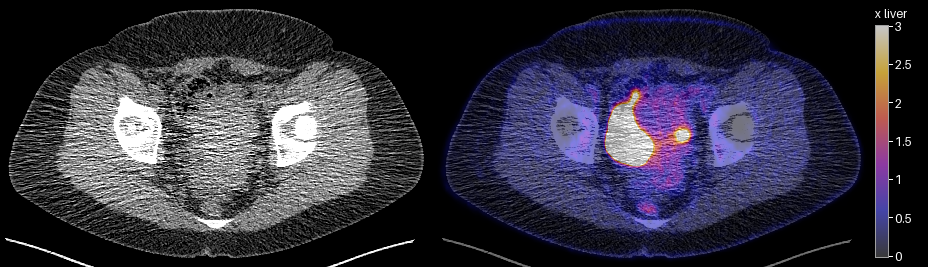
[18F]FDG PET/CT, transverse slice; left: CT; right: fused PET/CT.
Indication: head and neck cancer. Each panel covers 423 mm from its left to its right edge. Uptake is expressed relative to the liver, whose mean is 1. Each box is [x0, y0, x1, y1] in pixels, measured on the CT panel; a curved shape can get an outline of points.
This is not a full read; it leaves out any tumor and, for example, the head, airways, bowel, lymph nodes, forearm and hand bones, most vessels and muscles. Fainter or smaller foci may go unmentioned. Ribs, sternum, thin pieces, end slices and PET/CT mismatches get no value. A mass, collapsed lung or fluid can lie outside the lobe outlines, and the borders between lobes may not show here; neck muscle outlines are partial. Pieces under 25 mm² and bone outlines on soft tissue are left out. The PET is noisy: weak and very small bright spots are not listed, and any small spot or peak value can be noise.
Pelvis.
| Structure | Location | Uptake |
|---|---|---|
| left external iliac or femoral artery | [274, 85, 282, 93] | - |
| right external iliac or femoral artery | [149, 83, 158, 90] | - |
| left external iliac or femoral vein | [263, 93, 275, 109] | - |
| right external iliac or femoral vein | [156, 90, 167, 102] | - |
| left gluteus maximus | outline 364,134 369,139 369,158 355,186 305,207 272,226 262,229 243,226 243,214 260,197 299,174 327,164 349,150 | mean uptake 0.3 times the liver's |
| right gluteus maximus | [63, 145, 188, 227] | mean uptake 0.3 times the liver's |
| left gluteus medius | [331, 80, 366, 155] | mean uptake 0.3 times the liver's |
| right gluteus medius | [66, 82, 104, 159] | mean uptake 0.3 times the liver's |
| left gluteus minimus | [322, 113, 338, 150] | - |
| right gluteus minimus | [97, 93, 121, 152] | mean uptake 0.4 times the liver's |
| left iliopsoas | [276, 66, 318, 104] | mean uptake 0.3 times the liver's |
| right iliopsoas | [117, 70, 156, 104] | mean uptake 0.3 times the liver's |
| left hip bone around the acetabulum | [271, 103, 317, 167] | mean uptake 0.5 times the liver's |
| right ilium and acetabulum | [114, 97, 161, 164] | mean uptake 0.5 times the liver's |
| sacrum | [202, 219, 227, 227] | - |
| left femur | [293, 115, 319, 139] | - |
There is increased uptake at [168, 90, 217, 165] and [236, 128, 253, 142] (brightest of these: peak over 3 x liver, where the scale ends).